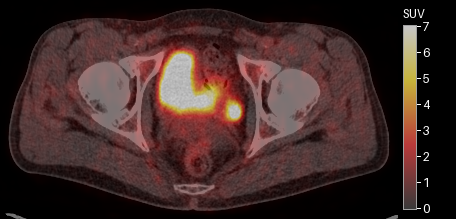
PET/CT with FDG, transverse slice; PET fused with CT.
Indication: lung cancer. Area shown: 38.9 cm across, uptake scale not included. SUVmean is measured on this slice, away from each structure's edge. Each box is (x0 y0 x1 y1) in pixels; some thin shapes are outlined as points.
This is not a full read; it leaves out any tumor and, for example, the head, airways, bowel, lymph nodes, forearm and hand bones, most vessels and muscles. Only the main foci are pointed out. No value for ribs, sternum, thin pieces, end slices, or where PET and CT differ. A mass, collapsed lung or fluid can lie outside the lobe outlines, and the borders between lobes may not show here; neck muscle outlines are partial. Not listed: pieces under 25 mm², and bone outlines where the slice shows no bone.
Pelvic level.
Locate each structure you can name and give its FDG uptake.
Outlined structures:
- Urinary bladder: (156 45 225 110); peak over SUV 7, where the scale ends
- Left external iliac or femoral artery: (263 36 272 47)
- Right external iliac or femoral artery: (127 36 137 44)
- Left external iliac or femoral vein: (256 40 263 50)
- Right external iliac or femoral vein: (136 39 146 50)
- Left gluteus maximus: (221 130 371 195); SUVmean about 0.5
- Right gluteus maximus: outline 30,122 49,130 97,140 137,157 162,174 168,192 156,195 85,164 32,158 24,149 24,133; SUVmean about 0.5
- Left gluteus medius: (335 120 351 136) and (349 91 357 105)
- Right gluteus medius: (30 63 57 125); SUVmean about 0.8
- Left gluteus minimus: (320 71 342 124); SUVmean about 0.6
- Right gluteus minimus: (50 82 80 116)
- Left iliopsoas: (270 34 316 64); SUVmean about 0.7
- Right iliopsoas: (83 25 125 55); SUVmean about 0.6
- Left hip bone around the acetabulum: outline 236,54 279,65 279,70 264,86 264,99 275,113 302,123 294,132 266,142 251,156 247,156 247,151 255,135 255,97 252,86 241,73; SUVmean about 0.9
- Right hip bone around the acetabulum: outline 161,51 165,53 162,62 146,83 140,108 140,130 146,143 144,150 126,136 99,124 95,114 117,110 135,95 136,80 116,65 119,60 129,56 154,56; SUVmean about 0.9
- Coccyx or lowest sacrum: (178 183 209 193)
- Left femur: (268 68 319 121); SUVmean about 0.4
- Right femur: (78 61 129 114); SUVmean about 0.4
There is also increased uptake at (226 100 241 120) (peak over SUV 7, where the scale ends).